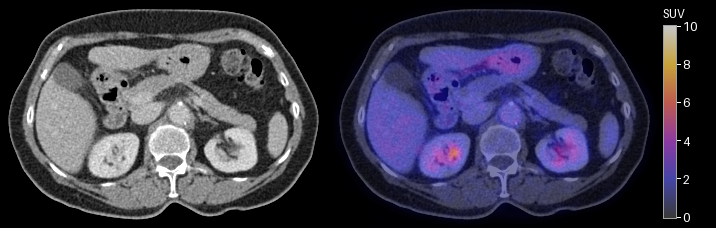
FDG PET/CT, transverse slice; left: CT; right: fused PET/CT.
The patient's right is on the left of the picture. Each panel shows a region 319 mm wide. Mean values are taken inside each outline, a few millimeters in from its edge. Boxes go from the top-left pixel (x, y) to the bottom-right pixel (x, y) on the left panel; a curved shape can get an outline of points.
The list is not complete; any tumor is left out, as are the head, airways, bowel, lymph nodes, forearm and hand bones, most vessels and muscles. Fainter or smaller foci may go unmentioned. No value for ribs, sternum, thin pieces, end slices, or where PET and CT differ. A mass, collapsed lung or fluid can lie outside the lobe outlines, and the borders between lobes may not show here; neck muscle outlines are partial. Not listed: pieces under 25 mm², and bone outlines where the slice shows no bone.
Abdomen.
Left adrenal gland at (198, 113) to (214, 123). Gallbladder, (52, 63) to (82, 88), SUVmean about 0.8. The left kidney is at (204, 127) to (257, 171), SUVmean about 2.6. Right kidney (87, 132) to (139, 177): SUVmean about 2.8. Liver (36, 75) to (96, 172) and (89, 46) to (169, 69): SUVmean about 2.2. Pancreas, outline (192, 86) (211, 93) (221, 104) (249, 115) (256, 121) (256, 126) (244, 128) (210, 116) (201, 106) (198, 93) and outline (163, 73) (171, 73) (182, 82) (166, 86) (157, 94) (138, 92) (132, 98) (134, 105) (124, 100) (124, 90) (144, 78), SUVmean about 1.6. The spleen is at (267, 112) to (288, 156), SUVmean about 1.6. Stomach (155, 44) to (209, 80) and (98, 66) to (122, 82): SUVmean about 2.7. Aorta, (167, 104) to (189, 123), SUVmean about 2.2. Inferior vena cava (130, 104) to (159, 123): SUVmean about 1.9. Portal and splenic vein at (133, 92) to (154, 103) and (189, 93) to (200, 105). Left deep back muscles, (178, 173) to (240, 202), SUVmean about 0.7. Right deep back muscles (106, 178) to (168, 205): SUVmean about 0.9. Left psoas at (190, 149) to (194, 157). The right psoas is at (144, 150) to (149, 162). Vertebra (149, 126) to (189, 159) and outline (181, 164) (185, 164) (189, 168) (176, 173) (174, 177) (176, 196) (170, 196) (169, 177) (161, 176) (158, 167) (172, 170): SUVmean about 1.4. The right ribs are at (27, 106) to (32, 122) and (49, 163) to (65, 176) and (101, 181) to (117, 186). Left ribs at (264, 47) to (271, 54) and (280, 72) to (286, 83) and (294, 103) to (297, 116) and (280, 149) to (289, 162) and (233, 178) to (246, 180).
On PET there is increased uptake at (105, 146) to (128, 161), in or next to the right kidney (peak SUV 6.1 in this picture).